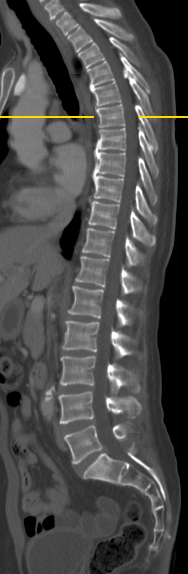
The yellow line on this side view shows where the following axial slice lies.
The line runs through the body of T6.
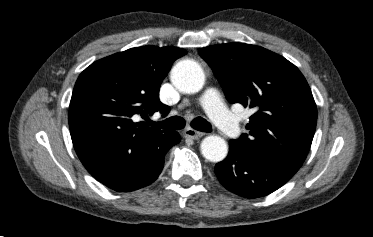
Axial CT, soft-tissue window.
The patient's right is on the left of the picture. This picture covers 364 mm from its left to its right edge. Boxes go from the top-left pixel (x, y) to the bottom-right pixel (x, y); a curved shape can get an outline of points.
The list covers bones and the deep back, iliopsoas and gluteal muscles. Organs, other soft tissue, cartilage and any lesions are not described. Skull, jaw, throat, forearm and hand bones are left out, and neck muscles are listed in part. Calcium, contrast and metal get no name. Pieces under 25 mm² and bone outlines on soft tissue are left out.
Anatomy:
- Part of T5: (179, 198) to (184, 206)
- T6 vertebra: (173, 148) to (201, 180) and (167, 184) to (204, 196)
- Left 2nd rib: (238, 31) to (254, 43)
- Left 3rd rib: (284, 53) to (300, 66)
- Left 4th rib: (312, 87) to (323, 106)
- Left 5th rib: (307, 130) to (320, 163)
- Left 6th rib: (253, 184) to (292, 206)
- Right 2nd rib: (121, 37) to (146, 50)
- Right 3rd rib: (75, 57) to (94, 72)
- Right 4th rib: (61, 90) to (71, 107)
- Right 5th rib: (62, 127) to (74, 158)
- Right 6th rib: (85, 178) to (118, 198)
- Sternum: (178, 32) to (208, 46)
- Left scapula: (306, 137) to (343, 186)
- Right scapula: (36, 131) to (74, 186)
- Left deep back muscles: (189, 194) to (228, 212)
- Right deep back muscles: (142, 191) to (178, 209)